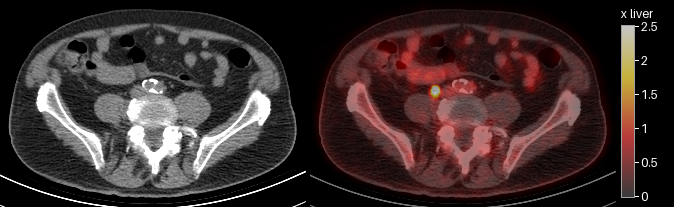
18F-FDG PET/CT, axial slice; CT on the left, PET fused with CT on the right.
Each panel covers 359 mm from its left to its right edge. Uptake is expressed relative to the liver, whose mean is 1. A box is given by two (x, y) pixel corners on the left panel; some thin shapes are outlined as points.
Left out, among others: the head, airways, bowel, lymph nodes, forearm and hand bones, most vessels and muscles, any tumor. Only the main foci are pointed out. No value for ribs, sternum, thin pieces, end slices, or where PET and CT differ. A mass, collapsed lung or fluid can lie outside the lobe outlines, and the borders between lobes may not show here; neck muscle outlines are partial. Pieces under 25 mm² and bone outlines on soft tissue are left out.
Pelvis.
Structures:
Left common iliac artery: (153, 82)-(165, 92)
Right common iliac artery: (143, 80)-(153, 91)
Left deep back muscles: (158, 158)-(191, 186); mean uptake 0.3 times the liver's
Right deep back muscles: (106, 151)-(147, 185); mean uptake 0.3 times the liver's
Left gluteus medius: outline (254, 122) (260, 127) (260, 133) (254, 141) (213, 164) (209, 163) (212, 154) (222, 143); mean uptake 0.3 times the liver's
Right gluteus medius: outline (44, 114) (54, 118) (83, 144) (89, 155) (88, 160) (52, 132) (43, 120); mean uptake 0.2 times the liver's
Left psoas: (177, 93)-(208, 124); mean uptake 0.2 times the liver's
Left iliopsoas: (210, 130)-(216, 133)
Right psoas: (96, 95)-(125, 123); mean uptake 0.3 times the liver's
Left ilium: outline (254, 91) (260, 92) (269, 101) (266, 118) (261, 124) (254, 121) (246, 125) (221, 142) (197, 173) (194, 162) (202, 140) (229, 128) (240, 117); mean uptake 0.4 times the liver's
Right ilium: outline (47, 82) (54, 86) (60, 105) (69, 119) (98, 139) (103, 160) (98, 169) (84, 143) (53, 115) (39, 110) (38, 92); mean uptake 0.5 times the liver's
Vertebrae (parts of two levels): (128, 126)-(142, 136) and outline (169, 126) (187, 127) (194, 131) (195, 136) (182, 133) (173, 142) (172, 154) (159, 160) (154, 173) (143, 145) (151, 152) (156, 152) (163, 145) (163, 134) and (132, 135)-(141, 143)
Further areas of uptake in the abdomen or pelvis: (121, 86)-(129, 95); peak above 2.5 times the liver's mean, the top of the scale.